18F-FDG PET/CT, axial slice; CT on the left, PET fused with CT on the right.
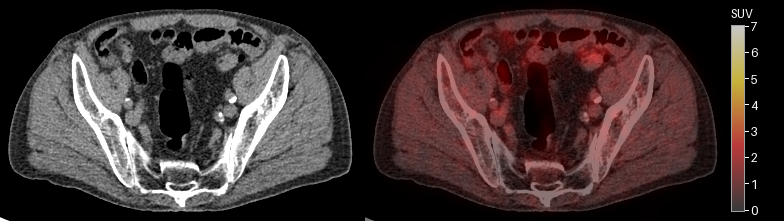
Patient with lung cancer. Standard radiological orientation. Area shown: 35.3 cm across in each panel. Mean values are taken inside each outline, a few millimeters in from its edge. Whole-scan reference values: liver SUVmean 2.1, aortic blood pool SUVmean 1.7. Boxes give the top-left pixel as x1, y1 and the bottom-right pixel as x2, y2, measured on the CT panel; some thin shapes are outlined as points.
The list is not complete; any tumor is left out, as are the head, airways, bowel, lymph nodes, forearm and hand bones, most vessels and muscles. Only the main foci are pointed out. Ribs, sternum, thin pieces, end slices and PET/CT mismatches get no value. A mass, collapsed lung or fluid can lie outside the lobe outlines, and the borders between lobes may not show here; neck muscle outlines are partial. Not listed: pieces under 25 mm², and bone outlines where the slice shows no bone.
The slice passes through the pelvis.
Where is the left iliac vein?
At x1=223 y1=104 x2=235 y2=116.
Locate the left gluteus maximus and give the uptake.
Outline 318,142 328,156 316,169 264,185 239,198 232,195 233,188 264,163 305,150; SUVmean about 0.7.
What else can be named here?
Right iliopsoas: x1=78 y1=49 x2=128 y2=108; SUVmean about 1.0
Left iliopsoas: x1=233 y1=40 x2=282 y2=101; SUVmean about 1.2
Sacrum: x1=127 y1=133 x2=231 y2=205; SUVmean about 0.6
Left iliac artery: x1=226 y1=91 x2=235 y2=102
Left deep back muscles: x1=196 y1=196 x2=208 y2=202
Left ilium: outline 280,56 285,56 288,63 285,101 255,143 242,173 232,178 230,146 241,111 263,92; SUVmean about 1.1
Right gluteus medius: outline 50,66 55,69 52,88 55,105 73,128 100,148 102,158 87,155 62,142 41,138 33,132 30,111 36,85; SUVmean about 0.9
Right ilium: outline 73,54 82,60 98,101 119,116 125,129 126,150 131,162 131,173 128,173 125,184 113,172 103,145 76,105; SUVmean about 1.0
Left gluteus medius: outline 306,62 316,68 325,89 328,105 325,132 314,141 261,156 264,146 306,101; SUVmean about 0.9
Right gluteus minimus: outline 61,62 68,65 72,101 92,133 79,128 59,102 55,79; SUVmean about 0.8
Right iliac artery: x1=124 y1=97 x2=132 y2=107
Right iliac vein: x1=126 y1=109 x2=140 y2=124
Right deep back muscles: x1=150 y1=194 x2=172 y2=204
Left gluteus minimus: outline 298,59 306,63 300,104 282,124 270,128 270,122 292,90 290,69; SUVmean about 0.8
Right gluteus maximus: outline 33,137 94,163 104,173 119,180 129,196 112,195 82,179 35,164 30,158; SUVmean about 0.6